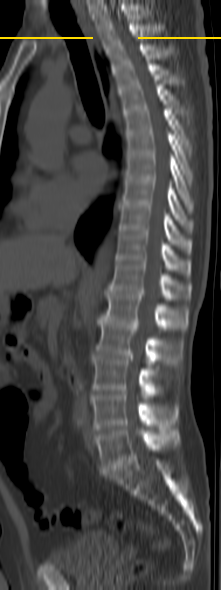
The yellow line on this side view shows where the following axial slice lies.
The line crosses the T2 vertebral body.
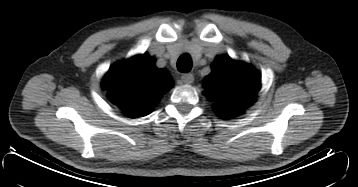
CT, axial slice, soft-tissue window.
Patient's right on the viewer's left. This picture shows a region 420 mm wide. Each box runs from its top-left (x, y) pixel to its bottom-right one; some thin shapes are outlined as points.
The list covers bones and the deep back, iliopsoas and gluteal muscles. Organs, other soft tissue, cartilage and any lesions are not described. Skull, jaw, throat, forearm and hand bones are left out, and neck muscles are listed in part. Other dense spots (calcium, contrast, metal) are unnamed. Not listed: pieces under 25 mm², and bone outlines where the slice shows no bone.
[{"structure": "T2 vertebra", "location": "(171, 85) to (197, 104) and outline (196, 109) (201, 111) (200, 114) (186, 122) (181, 129) (179, 128) (177, 120) (170, 113) (176, 112) (182, 116) (186, 116)"}, {"structure": "part of T3", "location": "(155, 113) to (167, 123) and (166, 105) to (175, 114) and (203, 120) to (209, 126)"}, {"structure": "left 1st rib", "location": "(228, 48) to (248, 59)"}, {"structure": "left 2nd rib", "location": "(261, 68) to (271, 92)"}, {"structure": "right 1st rib", "location": "(128, 37) to (151, 57)"}, {"structure": "right 2nd rib", "location": "(96, 63) to (107, 79)"}, {"structure": "right 3rd rib", "location": "outline (93, 93) (120, 118) (137, 119) (154, 113) (156, 115) (147, 122) (137, 124) (124, 122) (106, 112) (99, 105)"}, {"structure": "left clavicle", "location": "(201, 24) to (223, 41)"}, {"structure": "right clavicle", "location": "(154, 24) to (176, 41)"}, {"structure": "left scapula", "location": "outline (291, 103) (301, 105) (303, 112) (288, 119) (280, 153) (273, 152) (274, 137) (266, 130) (249, 132) (230, 140) (248, 128) (270, 123)"}, {"structure": "right scapula", "location": "outline (66, 106) (75, 109) (89, 124) (126, 135) (135, 144) (115, 133) (97, 132) (90, 139) (93, 154) (84, 156) (84, 143) (74, 123) (56, 114) (59, 108)"}, {"structure": "left deep back muscles", "location": "(186, 120) to (207, 143)"}, {"structure": "right deep back muscles", "location": "(152, 119) to (176, 142)"}]